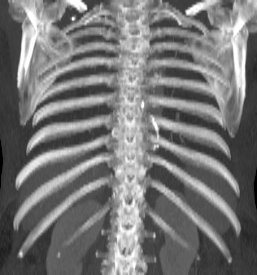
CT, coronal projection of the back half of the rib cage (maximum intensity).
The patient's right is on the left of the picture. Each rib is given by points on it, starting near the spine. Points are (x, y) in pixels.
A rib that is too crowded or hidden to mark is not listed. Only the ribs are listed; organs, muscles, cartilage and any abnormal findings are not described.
Right rib 1: (101, 10) (83, 17)
Right rib 2: (103, 20)
Right rib 3: (105, 32) (84, 33)
Right rib 4: (106, 45) (85, 48)
Right rib 5: (105, 61) (83, 63) (61, 73)
Right rib 6: (102, 78) (81, 81) (59, 87)
Right rib 7: (100, 98) (79, 103) (58, 106)
Right rib 8: (100, 120) (79, 125) (59, 129)
Right rib 9: (100, 141) (80, 150) (59, 155)
Right rib 10: (100, 157) (79, 169) (58, 183)
Right rib 11: (100, 181) (79, 194) (57, 212)
Right rib 12: (98, 215) (76, 233)
Left rib 1: (182, 23)
Left rib 2: (204, 28)
Left rib 3: (163, 31) (184, 33)
Left rib 4: (164, 46) (185, 48)
Left rib 5: (163, 61) (183, 64)
Left rib 6: (160, 80) (181, 83) (202, 87)
Left rib 7: (159, 100) (179, 105) (200, 109)
Left rib 8: (158, 121) (179, 128) (200, 135)
Left rib 9: (159, 140) (180, 152) (200, 160)
Left rib 10: (159, 160) (179, 174) (200, 188)
Left rib 11: (158, 185) (178, 202) (198, 219)
Left rib 12: (156, 218) (176, 236) (195, 253)